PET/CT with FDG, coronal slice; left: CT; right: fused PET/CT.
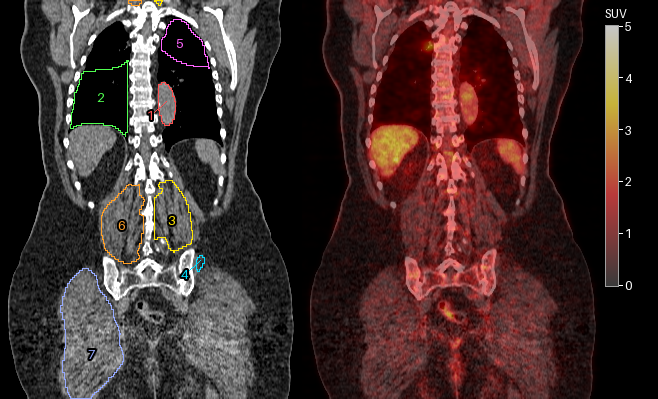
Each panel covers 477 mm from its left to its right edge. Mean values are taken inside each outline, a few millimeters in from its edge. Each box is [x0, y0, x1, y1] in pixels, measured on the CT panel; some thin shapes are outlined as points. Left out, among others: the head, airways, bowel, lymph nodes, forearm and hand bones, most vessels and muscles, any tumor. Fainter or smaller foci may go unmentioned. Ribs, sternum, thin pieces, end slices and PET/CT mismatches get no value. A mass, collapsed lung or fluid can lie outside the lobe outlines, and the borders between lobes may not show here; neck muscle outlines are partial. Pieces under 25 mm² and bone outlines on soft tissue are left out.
The plane lies in the back part of the trunk.
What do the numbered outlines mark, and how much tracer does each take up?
1: aorta, SUVmean about 2.1
2: right lower lobe, SUVmean about 0.7
3: left deep back muscles, SUVmean about 1.0
4: left gluteus medius
5: left upper lobe, SUVmean about 0.6
6: right deep back muscles, SUVmean about 0.9
7: right gluteus maximus, SUVmean about 0.7
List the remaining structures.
Liver: [68, 126, 115, 175]; SUVmean about 2.9
Left lower lobe: [158, 49, 221, 149]; SUVmean about 0.8
Right upper lobe: [84, 22, 129, 70]; SUVmean about 0.8
Spleen: [195, 139, 221, 173]; SUVmean about 2.3
Left gluteus maximus: [181, 266, 251, 398]; SUVmean about 0.7
Left ilium: [178, 249, 193, 295]; SUVmean about 1.5
Right ilium: [103, 257, 117, 299]; SUVmean about 1.6
Sacrum: [117, 259, 180, 297]; SUVmean about 1.3
Left scapula: outline 200,6 208,6 211,9 219,7 221,9 222,27 229,37 235,56 236,80 233,89 230,87 231,67 220,24 214,14 207,10 200,10; SUVmean about 1.0
Right scapula: outline 73,6 77,7 79,11 88,9 88,12 81,17 73,30 72,66 70,59 70,36 74,27
Vertebrae (parts of 17 levels): [142, 2, 155, 10] and [128, 6, 145, 20] and [151, 7, 168, 20] and [132, 19, 143, 29] and [152, 21, 157, 31] and [134, 36, 152, 50] and [131, 51, 149, 63] and [131, 64, 149, 76] and [131, 77, 151, 89] and [131, 90, 151, 104] and [133, 105, 152, 119] and [133, 120, 153, 132] and [134, 135, 139, 147] and [150, 135, 155, 145] and [149, 152, 158, 179] and [134, 154, 144, 179] and [155, 167, 163, 179] and [134, 169, 139, 183] and [169, 172, 171, 175] and [145, 180, 153, 192] and [142, 197, 152, 213] and [145, 212, 152, 224] and [145, 225, 151, 239] and [142, 242, 151, 254]; SUVmean about 1.7
Right ribs: [107, 9, 121, 20] and [123, 21, 130, 25] and [130, 30, 135, 36] and [88, 36, 94, 44] and [81, 56, 84, 65] and [74, 71, 78, 81] and [68, 84, 73, 93] and [67, 99, 71, 106] and [67, 114, 70, 125] and [130, 118, 132, 125] and [64, 137, 67, 147] and [129, 137, 132, 141] and [67, 159, 72, 168] and [125, 159, 132, 169] and [74, 182, 78, 188] and [88, 202, 92, 207]
Left ribs: outline 169,9 174,9 181,15 184,15 185,17 192,19 197,27 195,27 190,21 187,21 184,18 181,18 180,16 170,14 and [159, 22, 164, 27] and [154, 34, 158, 42] and [205, 41, 209, 50] and [210, 58, 214, 66] and [212, 71, 216, 80] and [216, 84, 219, 91] and [216, 96, 221, 104] and [217, 109, 221, 115] and [154, 116, 156, 121] and [220, 129, 224, 138] and [157, 137, 161, 141] and [222, 154, 224, 162] and [161, 157, 168, 166] and [219, 176, 222, 184] and [214, 199, 216, 203]